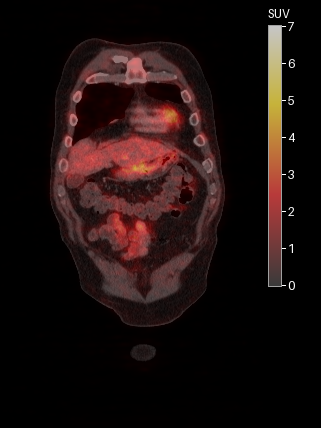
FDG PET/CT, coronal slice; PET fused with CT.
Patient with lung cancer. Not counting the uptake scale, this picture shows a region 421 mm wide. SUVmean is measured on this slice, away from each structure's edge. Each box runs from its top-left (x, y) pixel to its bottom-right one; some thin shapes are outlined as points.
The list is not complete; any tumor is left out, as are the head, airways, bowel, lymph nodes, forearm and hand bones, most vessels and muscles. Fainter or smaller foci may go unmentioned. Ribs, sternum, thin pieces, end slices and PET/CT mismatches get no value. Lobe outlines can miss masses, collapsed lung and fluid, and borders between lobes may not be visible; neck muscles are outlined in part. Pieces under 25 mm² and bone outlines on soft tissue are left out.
The plane lies in the front part of the trunk.
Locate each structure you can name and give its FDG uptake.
Gallbladder (66, 172) to (83, 188): SUVmean 1.1, below the liver. Liver (68, 137) to (171, 175): SUVmean 1.9. The right middle lobe is at (73, 89) to (131, 140), SUVmean 0.4, well below the liver. Left upper lobe at (146, 84) to (181, 101). Right upper lobe at (83, 82) to (126, 94). Stomach (115, 154) to (176, 181): SUVmean 2.2; within 1 cm of its outline or inside it: peak SUV 4.4 in this picture. The myocardium is at (167, 111) to (174, 118). Right ventricle (130, 101) to (171, 132): SUVmean 1.4, below the liver. Sternum: (124, 57) to (145, 83). The right ribs are at (85, 72) to (101, 81) and (73, 91) to (80, 101) and (70, 114) to (76, 124) and (65, 136) to (70, 145) and (59, 159) to (66, 170). Left ribs at (181, 90) to (190, 101) and (190, 112) to (197, 124) and (193, 135) to (205, 145) and (202, 157) to (211, 171).